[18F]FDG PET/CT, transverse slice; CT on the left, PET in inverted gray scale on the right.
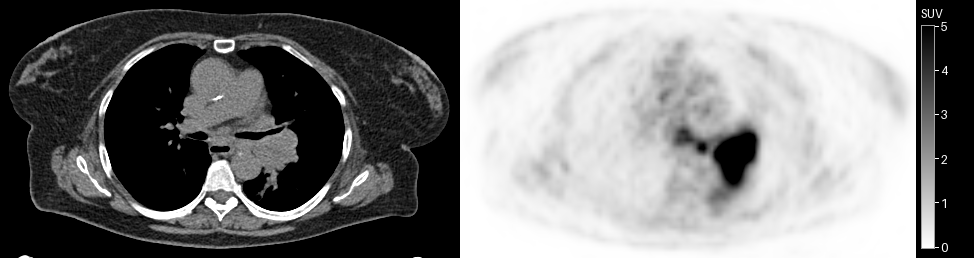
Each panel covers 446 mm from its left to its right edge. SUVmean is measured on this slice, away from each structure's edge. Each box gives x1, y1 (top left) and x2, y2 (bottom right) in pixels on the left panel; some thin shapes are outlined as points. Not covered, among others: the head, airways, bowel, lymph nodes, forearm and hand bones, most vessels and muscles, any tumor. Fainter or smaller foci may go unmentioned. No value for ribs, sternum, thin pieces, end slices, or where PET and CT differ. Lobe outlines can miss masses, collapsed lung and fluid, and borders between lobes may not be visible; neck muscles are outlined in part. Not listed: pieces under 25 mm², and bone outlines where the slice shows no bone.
The slice passes through the chest.
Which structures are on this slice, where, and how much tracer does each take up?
Left lower lobe, x1=259 y1=167 x2=324 y2=211 and x1=244 y1=178 x2=257 y2=195, SUVmean 0.8. The right lower lobe is at x1=125 y1=141 x2=210 y2=209, SUVmean 0.6. Left upper lobe x1=239 y1=47 x2=343 y2=182: SUVmean 0.6. Right upper lobe, x1=105 y1=44 x2=203 y2=186, SUVmean 0.6. Aorta, x1=191 y1=60 x2=230 y2=99 and x1=231 y1=147 x2=260 y2=180, SUVmean 1.7. Pulmonary artery x1=188 y1=70 x2=261 y2=128: SUVmean 1.6. Left deep back muscles, x1=225 y1=209 x2=258 y2=229, SUVmean 0.9. The right deep back muscles are at x1=185 y1=209 x2=217 y2=228, SUVmean 1.1. Left scapula: x1=335 y1=171 x2=367 y2=200. Right scapula: x1=77 y1=157 x2=109 y2=194. The sternum is at x1=214 y1=39 x2=234 y2=52. Vertebrae (parts of two levels) x1=205 y1=161 x2=235 y2=191 and x1=227 y1=198 x2=235 y2=202 and x1=205 y1=201 x2=237 y2=219: SUVmean 1.3. Right ribs at x1=124 y1=50 x2=150 y2=71 and x1=99 y1=90 x2=112 y2=115 and x1=99 y1=146 x2=110 y2=179 and outline 203,186 206,189 205,195 190,212 182,216 151,217 134,206 153,212 177,210 195,199. The left ribs are at x1=285 y1=47 x2=312 y2=66 and x1=332 y1=86 x2=344 y2=105 and x1=342 y1=129 x2=351 y2=162 and outline 238,186 251,202 273,212 297,209 324,187 327,188 321,199 300,216 271,219 251,212 236,195.
An area of increased uptake lies in the chest, left of the midline, next to the aorta and the left lower lobe, covering x1=253 y1=128 x2=297 y2=190; peak above SUV 5, the top of the scale. There is a focus of increased uptake in the chest, near the midline, next to the aorta (peak above SUV 5, the top of the scale), at x1=215 y1=127 x2=250 y2=151.